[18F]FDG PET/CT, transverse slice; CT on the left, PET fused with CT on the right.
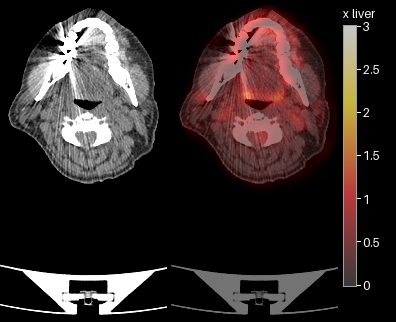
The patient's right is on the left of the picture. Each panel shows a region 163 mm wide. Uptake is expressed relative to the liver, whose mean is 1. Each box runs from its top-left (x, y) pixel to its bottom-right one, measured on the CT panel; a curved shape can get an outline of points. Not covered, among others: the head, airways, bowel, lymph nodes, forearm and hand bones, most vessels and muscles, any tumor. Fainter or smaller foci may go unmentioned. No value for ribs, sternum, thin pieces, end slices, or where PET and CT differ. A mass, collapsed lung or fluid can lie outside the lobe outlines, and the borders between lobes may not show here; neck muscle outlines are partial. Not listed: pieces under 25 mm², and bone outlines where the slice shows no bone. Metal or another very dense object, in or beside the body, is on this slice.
Level of the middle cervical spine.
[{"structure": "cervical vertebrae (parts of two levels)", "location": "(83, 113) to (89, 117) and (60, 116) to (111, 145)", "uptake": "mean uptake 0.5 times the liver's"}]
A focus of increased uptake lies at the level of the middle of the neck, near the midline, in front of the spine, at (72, 92) to (79, 98); peak uptake 1.6 times the liver's mean.